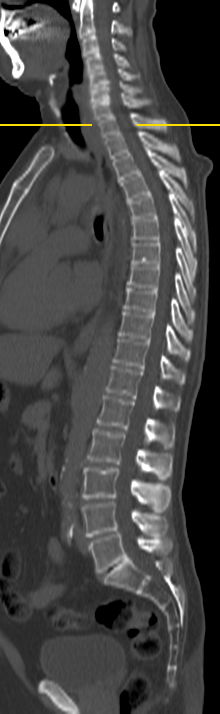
Sagittal CT along the spine; the yellow line, broken over the vertebra, marks the level of the next picture.
The line crosses the T1 vertebral body.
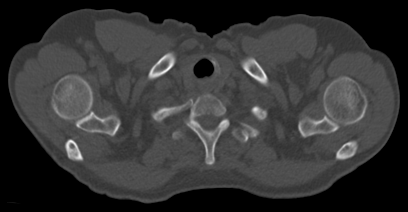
Axial CT, bone window.
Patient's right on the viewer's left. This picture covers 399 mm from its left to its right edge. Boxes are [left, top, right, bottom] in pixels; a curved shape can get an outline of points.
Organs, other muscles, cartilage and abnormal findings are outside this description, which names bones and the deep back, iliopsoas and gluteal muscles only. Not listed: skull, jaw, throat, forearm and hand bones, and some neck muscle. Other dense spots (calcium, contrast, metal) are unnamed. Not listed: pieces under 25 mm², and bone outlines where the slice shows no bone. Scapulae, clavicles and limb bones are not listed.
The T1 vertebra is at [185, 94, 228, 164]. Part of T2 at [233, 128, 247, 142] and [173, 129, 182, 139]. The left 1st rib is at [251, 106, 265, 119]. Left 2nd rib: [240, 122, 259, 136]. Right 1st rib at [151, 103, 187, 120]. Left deep back muscles: [220, 137, 244, 165]. Right deep back muscles at [174, 137, 202, 161].